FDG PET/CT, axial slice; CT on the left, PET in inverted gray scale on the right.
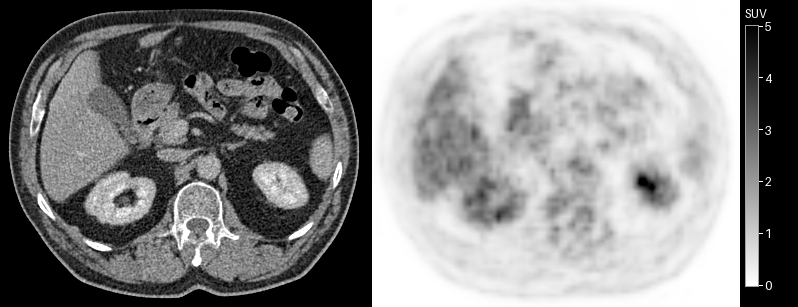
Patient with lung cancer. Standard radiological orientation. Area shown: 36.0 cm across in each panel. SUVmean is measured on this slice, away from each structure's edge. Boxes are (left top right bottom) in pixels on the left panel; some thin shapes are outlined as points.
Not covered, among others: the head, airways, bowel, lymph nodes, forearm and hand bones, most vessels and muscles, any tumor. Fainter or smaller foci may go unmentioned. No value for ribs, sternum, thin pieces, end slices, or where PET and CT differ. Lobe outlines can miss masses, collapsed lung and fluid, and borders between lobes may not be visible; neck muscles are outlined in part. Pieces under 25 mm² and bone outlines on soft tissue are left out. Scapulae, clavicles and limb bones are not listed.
Abdomen.
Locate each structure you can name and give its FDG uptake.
Anatomy and uptake:
- Left adrenal gland: (227 142 244 149)
- Gallbladder: (87 85 129 133); SUVmean 1.0, below the liver
- Left kidney: (253 162 307 207); SUVmean 2.6, similar to the liver
- Right kidney: (85 171 155 224); SUVmean 2.6, similar to the liver
- Liver: (40 50 130 203) and (137 31 167 47); SUVmean 2.3
- Pancreas: (159 102 183 143) and (230 124 273 140); SUVmean 1.6, below the liver
- Spleen: (310 133 333 180); SUVmean 1.6, below the liver
- Stomach: (133 79 175 112); SUVmean 1.9, below the liver
- Aorta: (196 154 220 178); SUVmean 2.2, similar to the liver
- Inferior vena cava: (157 148 186 161); SUVmean 1.2, below the liver
- Portal and splenic vein: (171 119 187 137)
- Left deep back muscles: (205 239 280 277); SUVmean 0.7
- Right deep back muscles: (110 242 189 280); SUVmean 0.6
- Left psoas: (230 213 235 221)
- Right psoas: (164 213 169 223)
- Vertebrae (parts of two levels): (171 182 236 249) and (185 239 193 243) and (193 239 210 266); SUVmean 1.8
- Right ribs: (30 101 43 135) and (39 194 53 220) and (87 241 110 250)
- Left ribs: (321 90 332 109) and (333 162 341 187) and (288 224 310 240)
On PET there is increased uptake at (266 176 283 192), in or next to the left kidney (peak above SUV 5, the top of the scale).